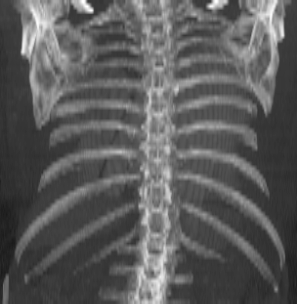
CT, coronal projection of the back half of the rib cage (maximum intensity).
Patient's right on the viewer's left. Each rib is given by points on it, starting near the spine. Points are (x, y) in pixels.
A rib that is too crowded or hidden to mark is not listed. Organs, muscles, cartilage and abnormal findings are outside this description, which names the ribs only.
Right 1st rib: (121, 13) (101, 14)
Left 1st rib: (179, 10)
Right 2nd rib: (125, 22) (84, 25)
Left 2nd rib: (182, 18)
Right 3rd rib: (127, 32) (106, 30) (86, 34)
Left 3rd rib: (184, 28)
Right 4th rib: (129, 49) (108, 47)
Left 4th rib: (186, 41) (208, 41)
Right 5th rib: (130, 62) (109, 62) (90, 69)
Left 5th rib: (188, 59) (209, 57)
Right 6th rib: (130, 82) (109, 82) (88, 85)
Left 6th rib: (188, 81) (209, 76) (230, 80)
Right 7th rib: (129, 105) (108, 103) (87, 105)
Left 7th rib: (187, 105) (208, 101) (229, 99)
Right 8th rib: (129, 128) (108, 126) (87, 128)
Left 8th rib: (187, 127) (208, 126) (229, 128)
Right 9th rib: (128, 151) (107, 151) (86, 158)
Left 9th rib: (186, 151) (207, 152) (228, 161)
Right 10th rib: (128, 178) (107, 183) (86, 191)
Left 10th rib: (186, 174) (207, 182) (228, 193)
Right 11th rib: (128, 206) (108, 218) (88, 230)
Left 11th rib: (187, 205) (208, 218) (229, 233)
Right 12th rib: (129, 237) (106, 250)
Left 12th rib: (187, 242) (206, 252)